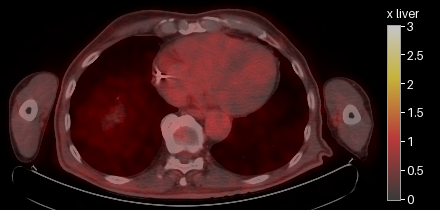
18F-FDG PET/CT, axial view; PET fused with CT.
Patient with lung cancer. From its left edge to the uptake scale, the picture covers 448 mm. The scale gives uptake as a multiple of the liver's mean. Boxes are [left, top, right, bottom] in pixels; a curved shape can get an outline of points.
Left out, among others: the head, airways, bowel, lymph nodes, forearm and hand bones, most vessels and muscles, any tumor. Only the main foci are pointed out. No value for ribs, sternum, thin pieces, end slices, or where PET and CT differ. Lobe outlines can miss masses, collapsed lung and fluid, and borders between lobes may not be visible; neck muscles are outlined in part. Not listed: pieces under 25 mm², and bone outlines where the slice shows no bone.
Thoracic level.
On this slice:
Left lower lobe: [211, 80, 307, 174]; mean uptake 0.3 times the liver's
Right lower lobe: [70, 70, 177, 176]; mean uptake 0.4 times the liver's
Right middle lobe: [86, 37, 159, 81]; mean uptake 0.2 times the liver's
Left upper lobe: [279, 56, 298, 85]
Myocardium: outline 246,44 258,45 271,54 276,65 276,79 270,95 260,106 246,113 232,114 219,104 245,106 254,102 265,91 270,78 270,66 265,55 255,49 241,52 222,69 205,78 207,90 200,83 199,75 210,62; mean uptake 0.7 times the liver's
Right atrium: [152, 52, 195, 100]; mean uptake 0.7 times the liver's
Left ventricle: [206, 50, 269, 106]; mean uptake 0.6 times the liver's
Right ventricle: [175, 32, 245, 78]; mean uptake 0.7 times the liver's
Aorta: [205, 112, 231, 141]; mean uptake 0.8 times the liver's
Left deep back muscles: [188, 172, 233, 187]; mean uptake 0.3 times the liver's
Right deep back muscles: [139, 171, 178, 188]; mean uptake 0.3 times the liver's
Left humerus: [343, 105, 359, 123]; mean uptake 0.1 times the liver's
Right humerus: [19, 99, 36, 120]; mean uptake 0.2 times the liver's
Sternum: [179, 22, 203, 33]
Vertebrae (parts of two levels): [166, 135, 201, 152] and [164, 160, 202, 172] and [180, 178, 185, 185]
Right ribs: [82, 53, 97, 67] and [66, 81, 74, 98] and [65, 115, 69, 130] and [70, 145, 80, 162] and [106, 176, 130, 183]
Left ribs: [260, 33, 279, 48] and [292, 62, 302, 77] and [307, 94, 313, 109] and [304, 127, 309, 140] and [289, 153, 301, 166] and [244, 175, 267, 183]